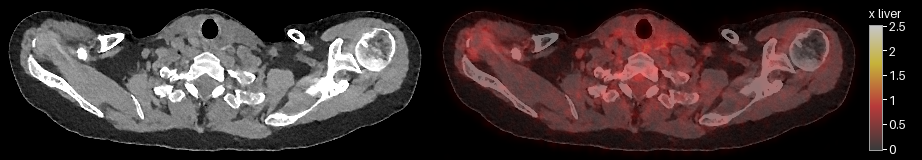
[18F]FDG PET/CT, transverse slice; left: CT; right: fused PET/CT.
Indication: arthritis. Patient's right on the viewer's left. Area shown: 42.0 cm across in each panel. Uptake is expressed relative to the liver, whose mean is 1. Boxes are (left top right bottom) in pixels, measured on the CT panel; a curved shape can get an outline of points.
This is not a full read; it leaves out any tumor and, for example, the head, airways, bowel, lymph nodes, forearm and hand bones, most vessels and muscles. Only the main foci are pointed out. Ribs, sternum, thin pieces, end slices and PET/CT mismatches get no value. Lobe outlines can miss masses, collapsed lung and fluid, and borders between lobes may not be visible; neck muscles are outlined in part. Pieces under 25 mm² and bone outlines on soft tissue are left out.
Level of the thoracic inlet.
Anatomy and uptake:
Right thyroid lobe: (187 29 199 46)
Left deep back muscles: (208 100 233 126); mean uptake 0.3 times the liver's
Right deep back muscles: (171 99 196 123); mean uptake 0.3 times the liver's
Left clavicle: (286 29 303 43)
Right clavicle: (100 32 126 51)
Left humerus: (355 29 395 72); mean uptake 0.1 times the liver's
Left scapula: outline 336,38 343,39 340,52 352,53 363,72 344,71 348,88 323,101 303,117 285,126 270,123 270,115 298,115 319,100 319,93 324,92 329,81 330,47; mean uptake 0.4 times the liver's
Right scapula: outline 32,64 65,79 86,101 94,103 105,118 84,108 68,92 41,80 32,71 and (71 43 90 61) and (32 35 48 55); mean uptake 0.4 times the liver's
Vertebrae (parts of three levels): (195 53 219 63) and (187 64 222 80) and (186 86 196 94) and (212 87 239 108) and (169 90 188 101); mean uptake 0.6 times the liver's
Right ribs: (160 66 180 77) and (157 86 176 95)
Left ribs: (226 69 253 83) and (232 89 262 104)